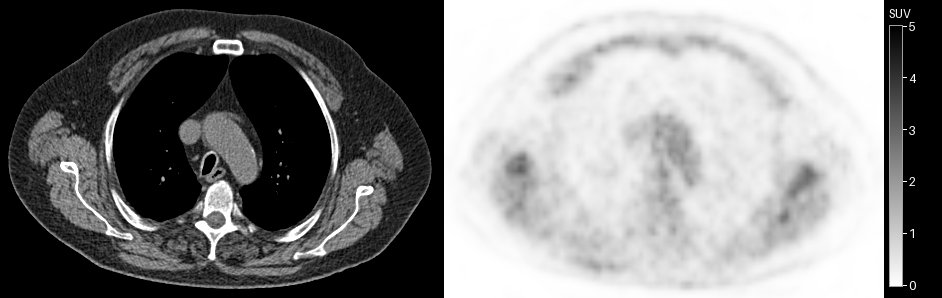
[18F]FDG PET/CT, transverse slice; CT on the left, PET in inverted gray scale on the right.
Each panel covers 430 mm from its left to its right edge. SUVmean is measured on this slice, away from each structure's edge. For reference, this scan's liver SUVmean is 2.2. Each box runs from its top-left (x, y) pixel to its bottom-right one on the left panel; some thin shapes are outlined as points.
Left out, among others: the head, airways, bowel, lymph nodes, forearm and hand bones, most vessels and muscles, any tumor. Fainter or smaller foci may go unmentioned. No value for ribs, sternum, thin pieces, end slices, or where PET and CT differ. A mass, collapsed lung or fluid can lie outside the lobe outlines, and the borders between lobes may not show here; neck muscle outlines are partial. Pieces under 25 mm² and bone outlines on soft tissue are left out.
Thoracic level.
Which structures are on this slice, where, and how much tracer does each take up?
On this slice:
- Lower lobe of the left lung: (244, 203) to (290, 230)
- Upper lobe of the left lung: (230, 55) to (330, 224); mean SUV 0.4, well below the liver
- Upper lobe of the right lung: (113, 54) to (227, 221); mean SUV 0.4, well below the liver
- Aorta: (204, 112) to (257, 184); mean SUV 1.8, below the liver
- Left paraspinal muscles: (219, 234) to (257, 262); mean SUV 0.9
- Right paraspinal muscles: (167, 231) to (207, 261); mean SUV 0.8
- Left scapula: outline (360, 186) (370, 186) (372, 191) (358, 199) (355, 214) (342, 229) (326, 241) (324, 253) (295, 257) (297, 252) (304, 253) (316, 248) (352, 215) (356, 191)
- Right scapula: outline (62, 162) (72, 162) (76, 165) (78, 191) (84, 201) (111, 227) (121, 233) (129, 233) (131, 239) (105, 232) (105, 223) (79, 198) (75, 190) (75, 176) (61, 168)
- Sternum: (213, 40) to (242, 54)
- Vertebra: outline (218, 184) (225, 184) (232, 195) (230, 220) (244, 228) (246, 233) (240, 230) (224, 233) (217, 240) (211, 259) (208, 257) (211, 242) (194, 224) (202, 220) (213, 229) (225, 224) (225, 215) (220, 210) (204, 215) (207, 192); mean SUV 1.4
- Right ribs: outline (117, 106) (118, 114) (113, 125) (108, 165) (107, 151) (105, 150) (105, 138) (107, 137) (105, 134) (107, 133) (108, 122) and outline (113, 191) (137, 217) (140, 217) (145, 225) (157, 228) (145, 230) (131, 224) (121, 209) (117, 207)
- Left ribs: outline (304, 74) (320, 95) (334, 128) (337, 140) (337, 165) (334, 174) (330, 131) (321, 106) (305, 81) and (234, 207) to (240, 215) and outline (318, 212) (320, 213) (314, 224) (298, 238) (290, 241) (276, 241) (279, 237) (284, 237) (291, 229) (307, 222)